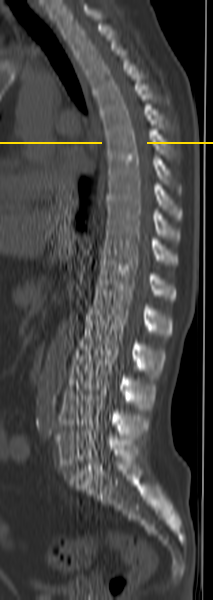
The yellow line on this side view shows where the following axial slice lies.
The slice is at T7.
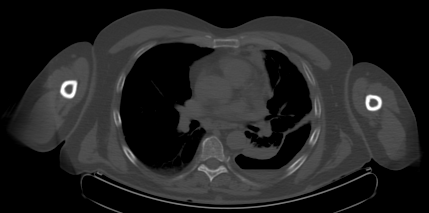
Axial CT, bone window.
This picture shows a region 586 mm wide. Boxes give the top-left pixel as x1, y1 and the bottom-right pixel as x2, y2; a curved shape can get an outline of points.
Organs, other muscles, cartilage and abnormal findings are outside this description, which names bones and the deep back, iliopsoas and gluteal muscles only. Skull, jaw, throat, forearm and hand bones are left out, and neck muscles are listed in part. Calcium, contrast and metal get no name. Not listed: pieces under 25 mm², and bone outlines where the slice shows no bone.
The T7 vertebra is at x1=201 y1=137 x2=224 y2=161 and x1=198 y1=166 x2=226 y2=180. Left 4th rib: x1=303 y1=63 x2=314 y2=84. Left 5th rib: x1=315 y1=97 x2=320 y2=116. Left 6th rib at x1=309 y1=128 x2=319 y2=145. Left 7th rib: x1=285 y1=155 x2=306 y2=176. Left 8th rib at x1=226 y1=159 x2=261 y2=186. The right 4th rib is at x1=135 y1=45 x2=152 y2=57. Right 5th rib at x1=117 y1=74 x2=124 y2=91. Right 6th rib at x1=113 y1=110 x2=120 y2=126. Right 7th rib at x1=123 y1=146 x2=136 y2=165. Right 8th rib: x1=172 y1=160 x2=198 y2=180. The sternum is at x1=213 y1=39 x2=238 y2=47. The left humerus is at x1=365 y1=94 x2=382 y2=111. Right humerus at x1=60 y1=80 x2=77 y2=99. Left deep back muscles at x1=214 y1=175 x2=243 y2=191. Right deep back muscles: x1=182 y1=173 x2=207 y2=187.